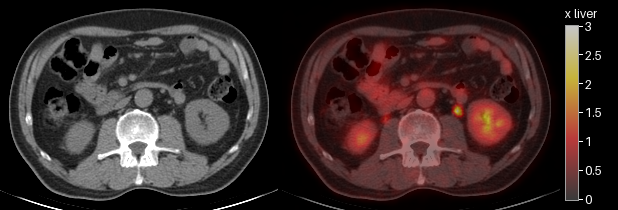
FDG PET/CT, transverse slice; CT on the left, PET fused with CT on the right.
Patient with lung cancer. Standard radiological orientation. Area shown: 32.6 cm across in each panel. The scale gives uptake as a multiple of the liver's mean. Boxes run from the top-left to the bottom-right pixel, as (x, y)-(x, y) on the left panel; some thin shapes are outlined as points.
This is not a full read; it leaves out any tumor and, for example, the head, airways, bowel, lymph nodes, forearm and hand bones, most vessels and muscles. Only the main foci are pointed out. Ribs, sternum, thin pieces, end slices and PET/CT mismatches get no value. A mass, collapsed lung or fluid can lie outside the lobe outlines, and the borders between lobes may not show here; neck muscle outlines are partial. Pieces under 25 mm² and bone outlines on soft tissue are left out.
Abdomen.
[{"structure": "left kidney", "location": "(185, 98)-(229, 143)", "uptake": "about 1.1 x liver"}, {"structure": "right kidney", "location": "(65, 120)-(95, 152)", "uptake": "about 1.1 x liver"}, {"structure": "aorta", "location": "(134, 89)-(152, 106)", "uptake": "about 0.7 x liver"}, {"structure": "IVC", "location": "(115, 98)-(127, 108)"}, {"structure": "left paraspinal muscles", "location": "(146, 155)-(203, 185)", "uptake": "about 0.3 x liver"}, {"structure": "right paraspinal muscles", "location": "(73, 159)-(133, 188)", "uptake": "about 0.3 x liver"}, {"structure": "left psoas muscle", "location": "(159, 116)-(182, 146)", "uptake": "about 0.3 x liver"}, {"structure": "right psoas muscle", "location": "(98, 120)-(114, 150)", "uptake": "about 0.3 x liver"}, {"structure": "vertebrae (parts of two levels)", "location": "outline (133, 111) (145, 112) (155, 121) (155, 146) (178, 151) (159, 151) (157, 163) (154, 165) (145, 152) (148, 144) (135, 140) (127, 145) (130, 154) (124, 165) (120, 164) (121, 157) (118, 153) (98, 158) (99, 155) (120, 147) (116, 133) (118, 121) and (140, 155)-(150, 166) and (126, 156)-(135, 166) and (136, 175)-(141, 183)"}, {"structure": "right ribs", "location": "(26, 116)-(30, 124) and (41, 152)-(49, 159)"}, {"structure": "left rib", "location": "(230, 147)-(237, 151)"}]
On PET there is increased uptake at (202, 116)-(206, 122), in or next to the left kidney (up to 2.2 x liver).
Further areas of uptake in the abdomen or pelvis: (173, 108)-(177, 113); up to 2.7 x liver.